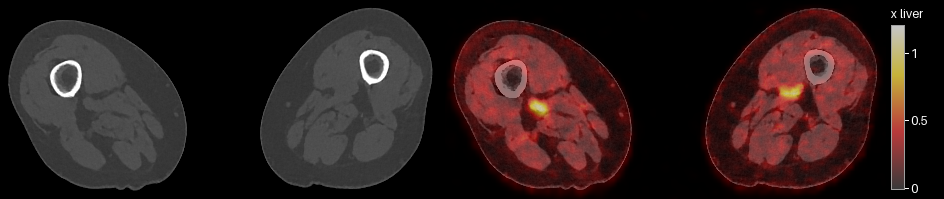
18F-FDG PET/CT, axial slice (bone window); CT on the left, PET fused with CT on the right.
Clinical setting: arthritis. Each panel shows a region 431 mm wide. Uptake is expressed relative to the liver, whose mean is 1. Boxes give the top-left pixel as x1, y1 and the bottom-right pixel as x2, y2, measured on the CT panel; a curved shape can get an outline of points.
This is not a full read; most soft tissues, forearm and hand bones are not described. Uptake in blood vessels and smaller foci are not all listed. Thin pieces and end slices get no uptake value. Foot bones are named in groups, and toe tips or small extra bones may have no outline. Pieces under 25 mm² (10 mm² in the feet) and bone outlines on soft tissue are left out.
Thigh level.
Left femur x1=359 y1=48 x2=389 y2=84: mean uptake 0.1 times the liver's. Right femur, x1=49 y1=59 x2=82 y2=96, mean uptake 0.1 times the liver's.